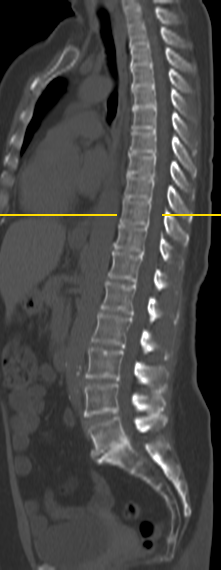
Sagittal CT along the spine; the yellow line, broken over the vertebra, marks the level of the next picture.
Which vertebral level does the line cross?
The slice is at T10.
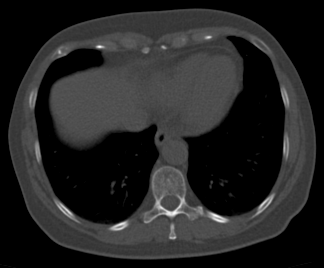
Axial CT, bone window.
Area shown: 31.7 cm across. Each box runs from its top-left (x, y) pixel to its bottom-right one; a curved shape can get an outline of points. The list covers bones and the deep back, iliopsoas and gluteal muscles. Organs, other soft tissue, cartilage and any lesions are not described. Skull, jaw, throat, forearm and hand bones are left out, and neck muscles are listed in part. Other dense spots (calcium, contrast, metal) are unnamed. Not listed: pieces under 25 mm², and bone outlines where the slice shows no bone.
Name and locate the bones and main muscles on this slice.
| Structure | Location |
|---|---|
| part of T9 | (170, 223) to (175, 238) |
| T10 vertebra | (144, 166) to (198, 222) |
| left 6th rib | (253, 37) to (270, 53) |
| left 7th rib | (281, 86) to (289, 108) |
| left 8th rib | (284, 134) to (287, 161) |
| left 9th rib | (251, 194) to (273, 218) |
| left 10th rib | (196, 206) to (227, 222) |
| right 6th rib | (53, 46) to (67, 59) |
| right 7th rib | (30, 89) to (36, 108) |
| right 8th rib | (36, 142) to (39, 164) |
| right 9th rib | (54, 200) to (79, 222) |
| right 10th rib | (110, 220) to (130, 230) |
| left deep back muscles | (176, 217) to (223, 239) |
| right deep back muscles | (120, 219) to (167, 241) |